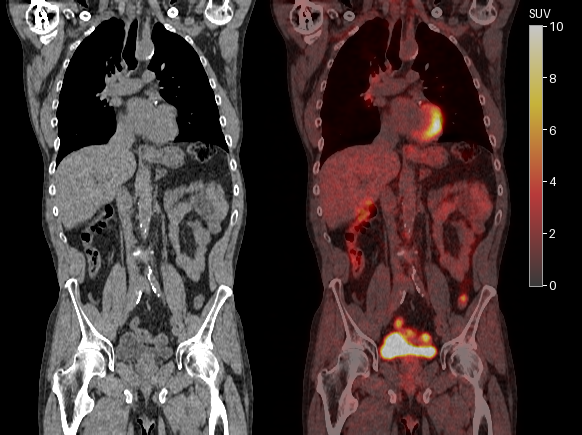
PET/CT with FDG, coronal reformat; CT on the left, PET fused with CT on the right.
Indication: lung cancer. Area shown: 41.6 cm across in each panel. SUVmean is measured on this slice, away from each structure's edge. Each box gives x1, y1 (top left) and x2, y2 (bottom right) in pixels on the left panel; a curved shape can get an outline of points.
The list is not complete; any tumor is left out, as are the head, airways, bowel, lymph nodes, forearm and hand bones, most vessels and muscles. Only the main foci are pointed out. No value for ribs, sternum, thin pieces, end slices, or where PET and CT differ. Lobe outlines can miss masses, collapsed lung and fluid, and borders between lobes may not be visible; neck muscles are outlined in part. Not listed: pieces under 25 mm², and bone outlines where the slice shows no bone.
The plane lies in the middle of the trunk.
[{"structure": "bladder", "location": "x1=118 y1=336 x2=138 y2=355 and x1=140 y1=347 x2=171 y2=357", "uptake": "peak above the display maximum of SUV 10"}, {"structure": "liver", "location": "x1=56 y1=146 x2=135 y2=228", "uptake": "mean SUV 2.0 away from the focus"}, {"structure": "lower lobe of the left lung", "location": "x1=175 y1=105 x2=219 y2=143 and x1=223 y1=146 x2=227 y2=149", "uptake": "mean SUV 0.4"}, {"structure": "lower lobe of the right lung", "location": "x1=56 y1=114 x2=114 y2=164", "uptake": "mean SUV 0.5"}, {"structure": "middle lobe of the right lung", "location": "x1=56 y1=90 x2=113 y2=125", "uptake": "mean SUV 0.6"}, {"structure": "upper lobe of the left lung", "location": "x1=148 y1=22 x2=215 y2=108 and x1=215 y1=129 x2=225 y2=145", "uptake": "mean SUV 0.5"}, {"structure": "upper lobe of the right lung", "location": "x1=60 y1=19 x2=124 y2=95", "uptake": "mean SUV 0.6"}, {"structure": "pancreas", "location": "x1=157 y1=169 x2=166 y2=175"}, {"structure": "stomach with its contents", "location": "x1=145 y1=146 x2=183 y2=166", "uptake": "mean SUV 2.1"}, {"structure": "heart muscle", "location": "x1=148 y1=105 x2=177 y2=141", "uptake": "mean SUV 6.2"}, {"structure": "left atrium", "location": "x1=126 y1=97 x2=157 y2=134", "uptake": "mean SUV 1.4"}, {"structure": "right atrium", "location": "x1=117 y1=116 x2=131 y2=134", "uptake": "mean SUV 1.1"}, {"structure": "left ventricle", "location": "x1=150 y1=111 x2=167 y2=136", "uptake": "mean SUV 3.0"}, {"structure": "aorta", "location": "x1=137 y1=167 x2=151 y2=231 and x1=136 y1=41 x2=153 y2=59", "uptake": "mean SUV 1.5"}, {"structure": "left iliac artery", "location": "outline 150,274 152,274 159,283 164,303 162,298 158,297 150,284 150,279 148,278 and x1=170 y1=315 x2=174 y2=323", "uptake": "mean SUV 1.2"}, {"structure": "right iliac artery", "location": "x1=128 y1=289 x2=140 y2=310"}, {"structure": "left common iliac vein", "location": "x1=139 y1=277 x2=150 y2=293"}, {"structure": "left iliac vein", "location": "x1=172 y1=324 x2=175 y2=335"}, {"structure": "right iliac vein", "location": "outline 129,281 136,281 138,286 128,304 126,318 123,323 120,323", "uptake": "mean SUV 1.0"}, {"structure": "IVC", "location": "x1=115 y1=178 x2=131 y2=246 and x1=108 y1=131 x2=133 y2=155 and x1=127 y1=253 x2=135 y2=275", "uptake": "mean SUV 1.4"}, {"structure": "portal or splenic vein", "location": "x1=97 y1=176 x2=102 y2=179 and x1=157 y1=174 x2=159 y2=177"}, {"structure": "pulmonary artery", "location": "x1=106 y1=77 x2=140 y2=95 and x1=142 y1=71 x2=153 y2=81", "uptake": "mean SUV 1.3"}, {"structure": "left gluteus medius", "location": "x1=221 y1=302 x2=238 y2=355", "uptake": "mean SUV 1.1"}, {"structure": "right gluteus medius", "location": "x1=49 y1=294 x2=69 y2=368", "uptake": "mean SUV 1.0"}, {"structure": "left gluteus minimus", "location": "x1=213 y1=311 x2=228 y2=359", "uptake": "mean SUV 1.1"}, {"structure": "right gluteus minimus", "location": "x1=62 y1=304 x2=79 y2=363", "uptake": "mean SUV 1.1"}, {"structure": "left iliopsoas muscle", "location": "outline 164,264 172,266 180,277 186,312 190,315 198,315 207,305 212,294 214,294 212,306 194,332 194,335 181,340 176,335 176,324 172,318 164,293 164,276 162,275", "uptake": "mean SUV 0.9"}, {"structure": "right iliopsoas muscle", "location": "x1=78 y1=262 x2=125 y2=336", "uptake": "mean SUV 0.9"}, {"structure": "left iliac bone and acetabulum", "location": "outline 220,285 225,285 231,291 224,298 212,322 210,330 211,348 208,350 199,348 189,355 185,353 180,358 180,368 178,368 176,365 176,349 179,343 194,336 200,329 213,306", "uptake": "mean SUV 1.1"}, {"structure": "left ischiopubic ramus", "location": "x1=159 y1=388 x2=166 y2=402"}, {"structure": "right iliac bone and acetabulum", "location": "outline 70,277 75,277 76,279 76,299 87,320 101,336 108,339 112,347 113,370 110,370 109,362 104,355 99,355 95,351 78,350 82,340 82,330 73,298 66,284", "uptake": "mean SUV 0.9"}, {"structure": "right ischiopubic ramus", "location": "x1=123 y1=390 x2=131 y2=402"}, {"structure": "left clavicle", "location": "x1=168 y1=7 x2=177 y2=18", "uptake": "mean SUV 0.6"}, {"structure": "right clavicle", "location": "x1=80 y1=11 x2=89 y2=20", "uptake": "mean SUV 0.6"}, {"structure": "left femur", "location": "x1=186 y1=349 x2=227 y2=434", "uptake": "mean SUV 0.6"}, {"structure": "right femur", "location": "x1=52 y1=349 x2=103 y2=434", "uptake": "mean SUV 0.7"}, {"structure": "left humerus", "location": "x1=205 y1=0 x2=232 y2=23", "uptake": "mean SUV 0.6"}, {"structure": "right humerus", "location": "x1=26 y1=0 x2=58 y2=35", "uptake": "mean SUV 0.8"}, {"structure": "right scapula", "location": "x1=40 y1=28 x2=56 y2=44 and x1=65 y1=9 x2=72 y2=16", "uptake": "mean SUV 1.1"}, {"structure": "vertebra", "location": "x1=132 y1=249 x2=139 y2=254"}, {"structure": "right ribs", "location": "x1=85 y1=26 x2=93 y2=35 and x1=70 y1=41 x2=79 y2=50 and x1=63 y1=60 x2=69 y2=66 and x1=56 y1=81 x2=61 y2=91 and x1=52 y1=101 x2=57 y2=108 and x1=51 y1=118 x2=56 y2=126 and x1=54 y1=137 x2=59 y2=149 and x1=49 y1=161 x2=55 y2=171 and x1=49 y1=184 x2=53 y2=194 and x1=52 y1=206 x2=56 y2=215 and x1=59 y1=232 x2=65 y2=241"}, {"structure": "left ribs", "location": "x1=164 y1=24 x2=175 y2=31 and x1=185 y1=36 x2=192 y2=44 and x1=200 y1=56 x2=205 y2=65 and x1=209 y1=79 x2=214 y2=87 and x1=214 y1=96 x2=220 y2=104 and x1=219 y1=116 x2=224 y2=125 and x1=225 y1=135 x2=230 y2=145 and x1=230 y1=157 x2=235 y2=168 and x1=234 y1=184 x2=238 y2=194 and x1=231 y1=210 x2=236 y2=222"}]
On PET there is increased uptake at x1=115 y1=328 x2=172 y2=359, in or next to the bladder (peak above the display maximum of SUV 10).
Focal uptake over the liver, at x1=101 y1=201 x2=108 y2=205: SUV up to 5.0 here. A focus of increased uptake lies in the chest, right of the midline, next to the middle lobe of the right lung and the pulmonary artery, at x1=102 y1=94 x2=106 y2=100; SUV up to 3.4 here. There is a focus of increased uptake in the chest, right of the midline, next to the pulmonary artery (SUV up to 2.9 here), at x1=110 y1=77 x2=111 y2=80.
Further areas of uptake in the abdomen or pelvis: x1=93 y1=208 x2=103 y2=220, x1=131 y1=319 x2=137 y2=327 and x1=197 y1=294 x2=200 y2=301; brightest of these: SUV up to 6.9 here.